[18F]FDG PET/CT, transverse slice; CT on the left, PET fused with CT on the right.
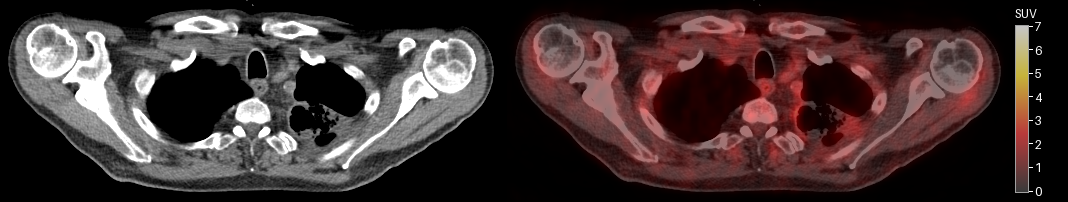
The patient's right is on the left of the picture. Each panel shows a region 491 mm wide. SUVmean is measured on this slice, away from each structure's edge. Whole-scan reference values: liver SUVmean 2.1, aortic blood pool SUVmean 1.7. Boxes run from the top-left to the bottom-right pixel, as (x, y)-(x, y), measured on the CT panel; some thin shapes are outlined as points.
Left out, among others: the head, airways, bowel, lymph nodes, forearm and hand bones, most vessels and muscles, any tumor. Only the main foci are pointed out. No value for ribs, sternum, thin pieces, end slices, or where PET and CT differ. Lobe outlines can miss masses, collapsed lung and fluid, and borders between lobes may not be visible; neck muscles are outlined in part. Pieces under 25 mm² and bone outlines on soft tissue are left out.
The slice passes through the thoracic inlet.
| Structure | Location | Uptake |
|---|---|---|
| left lower lobe | (323, 134)-(336, 139) | - |
| left upper lobe | (295, 65)-(364, 113) | SUVmean 0.4, well below the liver |
| right upper lobe | (149, 62)-(250, 141) | SUVmean 0.5, well below the liver |
| left deep back muscles | (257, 145)-(287, 170) | SUVmean 1.3 |
| right deep back muscles | (212, 143)-(247, 168) | SUVmean 1.1 |
| left clavicle | (268, 22)-(318, 37) | SUVmean 1.2 |
| right clavicle | (174, 17)-(234, 32) | SUVmean 1.1 |
| left humerus | (423, 38)-(475, 92) | SUVmean 0.4 |
| right humerus | (27, 24)-(76, 74) | SUVmean 0.5 |
| left scapula | outline (419, 70) (437, 95) (420, 97) (410, 110) (363, 147) (344, 167) (348, 156) (359, 145) (392, 121) (400, 102) (402, 79) and (399, 38)-(414, 56) | SUVmean 0.8 |
| right scapula | outline (90, 32) (97, 32) (102, 35) (103, 37) (103, 44) (107, 52) (108, 60) (110, 64) (110, 71) (105, 78) (103, 82) (103, 85) (106, 90) (110, 104) (113, 105) (111, 106) (113, 109) (111, 110) (111, 112) (115, 118) (117, 119) (115, 120) (119, 124) (122, 130) (146, 154) (148, 154) (150, 156) (149, 160) (147, 161) (136, 160) (128, 156) (126, 154) (125, 146) (116, 136) (113, 131) (93, 112) (81, 105) (76, 100) (75, 94) (79, 86) (76, 82) (70, 82) (69, 81) (64, 82) (63, 81) (65, 75) (68, 72) (67, 71) (61, 75) (53, 77) (47, 77) (42, 75) (51, 72) (60, 72) (61, 71) (67, 71) (68, 72) (78, 59) (85, 60) (89, 58) (93, 53) (93, 46) (87, 38) (87, 34) | SUVmean 0.9 |
| vertebrae (parts of two levels) | (235, 97)-(267, 122) and (234, 126)-(243, 134) and (258, 128)-(270, 136) and (215, 135)-(234, 148) and (268, 135)-(287, 153) | SUVmean 1.8 |
| right ribs | (171, 52)-(194, 70) and (135, 75)-(153, 98) and (134, 109)-(159, 139) and (186, 134)-(218, 148) | - |
| left ribs | (301, 52)-(323, 64) and (345, 66)-(362, 78) and (365, 94)-(377, 113) and (279, 133)-(297, 150) and (326, 143)-(348, 158) | - |